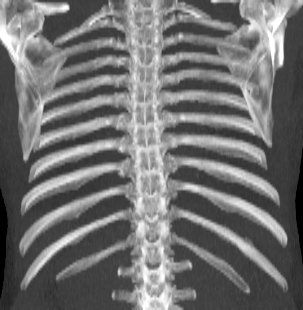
Thick-slab coronal CT projection of the posterior ribs.
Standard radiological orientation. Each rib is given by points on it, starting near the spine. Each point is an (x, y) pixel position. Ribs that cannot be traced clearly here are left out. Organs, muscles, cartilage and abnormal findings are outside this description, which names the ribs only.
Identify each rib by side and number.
Right 1st rib: (113, 11) (93, 17)
Left 1st rib: (171, 8) (192, 9)
Right 2nd rib: (114, 24) (94, 26) (73, 32)
Left 2nd rib: (172, 20) (193, 19) (214, 24)
Right 3rd rib: (115, 43) (95, 44) (74, 49)
Left 3rd rib: (174, 40) (194, 39) (215, 40)
Right 4th rib: (116, 61) (95, 64) (75, 69)
Left 4th rib: (175, 58) (195, 56) (216, 59)
Right 5th rib: (116, 80) (95, 82) (74, 87)
Left 5th rib: (174, 77) (195, 73) (216, 75)
Right 6th rib: (115, 99) (94, 102) (73, 108)
Left 6th rib: (173, 97) (194, 95) (215, 97)
Right 7th rib: (115, 120) (95, 124) (74, 131)
Left 7th rib: (174, 118) (194, 117) (215, 120)
Right 8th rib: (117, 143) (97, 146) (76, 153)
Left 8th rib: (175, 139) (196, 140) (217, 144)
Right 9th rib: (119, 166) (98, 170) (78, 178)
Left 9th rib: (177, 161) (198, 163) (220, 170)
Right 10th rib: (121, 189) (100, 195) (80, 206)
Left 10th rib: (179, 185) (200, 190) (222, 200)
Right 11th rib: (122, 214) (101, 221) (80, 233)
Left 11th rib: (180, 212) (201, 220) (222, 232)
Right 12th rib: (122, 244) (102, 255) (81, 264)
Left 12th rib: (181, 240) (202, 254) (223, 267)